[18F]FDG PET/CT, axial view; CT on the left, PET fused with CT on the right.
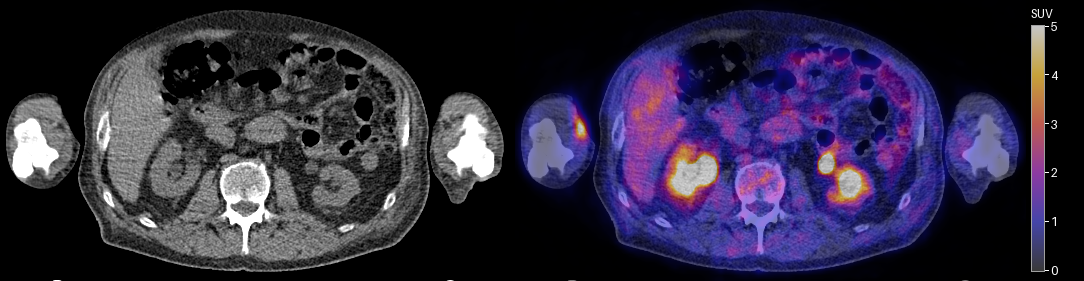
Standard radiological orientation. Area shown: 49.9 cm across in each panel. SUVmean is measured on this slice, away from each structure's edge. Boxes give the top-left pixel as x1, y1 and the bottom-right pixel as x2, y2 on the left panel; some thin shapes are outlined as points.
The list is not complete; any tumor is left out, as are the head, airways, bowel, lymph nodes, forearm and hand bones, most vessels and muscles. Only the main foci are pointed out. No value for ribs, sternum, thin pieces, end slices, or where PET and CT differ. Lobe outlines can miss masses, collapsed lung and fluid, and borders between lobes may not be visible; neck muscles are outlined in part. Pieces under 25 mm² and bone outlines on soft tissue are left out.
Abdominal level.
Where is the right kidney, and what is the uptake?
At x1=149 y1=139 x2=199 y2=197; above the display maximum of SUV 5.
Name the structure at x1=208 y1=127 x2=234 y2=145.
IVC, mean SUV 1.3, below the liver.
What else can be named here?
Right ribs: x1=97 y1=112 x2=108 y2=146 and x1=104 y1=192 x2=113 y2=206 and x1=140 y1=218 x2=154 y2=226
Left humerus: x1=448 y1=121 x2=487 y2=175; mean SUV 0.8
Right psoas muscle: x1=191 y1=172 x2=217 y2=212; mean SUV 1.4
Left kidney: x1=312 y1=164 x2=359 y2=206; mean SUV 3.9, above the liver
Right paraspinal muscles: x1=163 y1=224 x2=240 y2=255; mean SUV 1.1
Vertebra: x1=220 y1=161 x2=273 y2=252; mean SUV 1.9
Liver: x1=107 y1=63 x2=162 y2=202; mean SUV 2.0
Left paraspinal muscles: x1=251 y1=221 x2=330 y2=259; mean SUV 1.0
Aorta: x1=244 y1=116 x2=287 y2=143; mean SUV 1.7, similar to the liver
Right humerus: x1=14 y1=118 x2=57 y2=174; mean SUV 0.4
Left psoas muscle: x1=274 y1=169 x2=296 y2=206; mean SUV 1.2
Left ribs: x1=385 y1=192 x2=394 y2=208 and x1=340 y1=224 x2=353 y2=231
On PET there is increased uptake at x1=323 y1=169 x2=346 y2=198, in or next to the left kidney (peak above the display maximum of SUV 5). On PET there is increased uptake at x1=155 y1=155 x2=201 y2=195, in or next to the right kidney (peak above the display maximum of SUV 5).
There is also increased uptake at x1=62 y1=121 x2=69 y2=134 (peak above the display maximum of SUV 5), outside the named organs. Uptake is also increased at x1=303 y1=152 x2=319 y2=173 (peak above the display maximum of SUV 5).